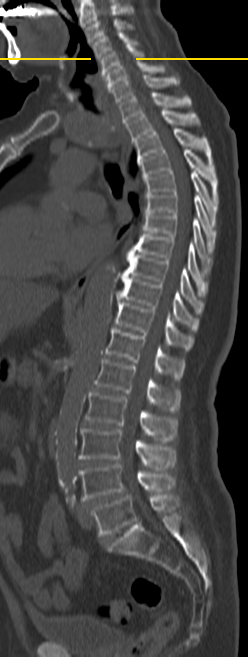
Sagittal CT along the spine; the yellow line, broken over the vertebra, marks the level of the next picture.
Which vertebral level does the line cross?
The line crosses the C5 vertebral body.
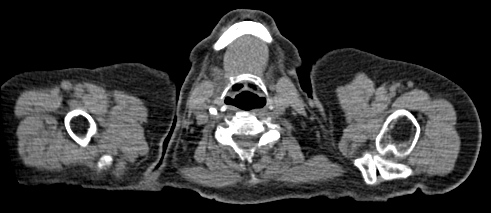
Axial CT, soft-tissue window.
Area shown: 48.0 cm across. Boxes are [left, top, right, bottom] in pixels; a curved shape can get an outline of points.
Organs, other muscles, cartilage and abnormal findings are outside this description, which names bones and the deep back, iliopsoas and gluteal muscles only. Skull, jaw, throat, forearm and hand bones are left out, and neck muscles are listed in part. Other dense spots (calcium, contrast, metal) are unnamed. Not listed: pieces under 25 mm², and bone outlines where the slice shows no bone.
[{"structure": "part of C4", "location": "[237, 112, 247, 115]"}, {"structure": "C5 vertebra", "location": "outline 237,115 241,118 254,116 258,121 270,118 270,122 279,127 271,128 263,122 263,129 253,134 231,133 231,140 238,149 248,155 253,149 250,160 241,159 233,146 215,137 217,127 227,129 226,120 231,121"}, {"structure": "part of C6", "location": "[260, 130, 279, 145]"}, {"structure": "left clavicle", "location": "[354, 154, 376, 183]"}, {"structure": "left humerus", "location": "[376, 109, 419, 159]"}, {"structure": "right humerus", "location": "[65, 109, 96, 146]"}, {"structure": "left scapula", "location": "[372, 152, 410, 179]"}, {"structure": "right scapula", "location": "[99, 156, 111, 167]"}, {"structure": "left deep back muscles (part)", "location": "[255, 153, 279, 174]"}, {"structure": "right deep back muscles (part)", "location": "[217, 160, 231, 169]"}]